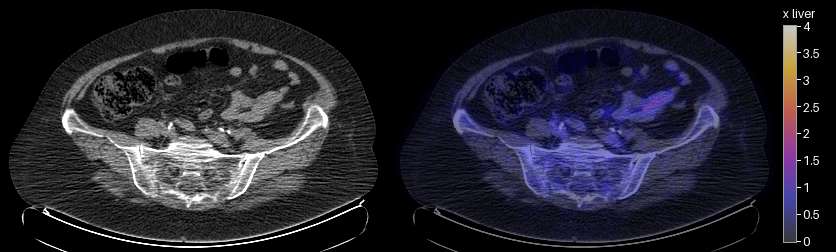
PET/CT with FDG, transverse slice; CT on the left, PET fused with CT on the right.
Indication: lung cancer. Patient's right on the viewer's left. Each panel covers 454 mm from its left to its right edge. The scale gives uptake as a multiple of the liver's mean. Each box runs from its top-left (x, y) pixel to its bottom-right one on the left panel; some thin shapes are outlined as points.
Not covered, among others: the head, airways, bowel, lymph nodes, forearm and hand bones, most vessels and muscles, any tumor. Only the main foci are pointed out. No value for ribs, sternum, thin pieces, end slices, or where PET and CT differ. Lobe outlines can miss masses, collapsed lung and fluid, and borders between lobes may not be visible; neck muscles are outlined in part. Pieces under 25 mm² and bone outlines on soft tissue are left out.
The slice passes through the pelvis.
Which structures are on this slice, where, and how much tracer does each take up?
Outlined structures:
- Left iliac artery: (226, 128) to (233, 134)
- Right iliac artery: (157, 121) to (164, 125)
- Left iliac vein: (206, 129) to (228, 146)
- Right iliac vein: (161, 127) to (171, 135)
- Left deep back muscles: (198, 203) to (211, 208)
- Right deep back muscles: (160, 193) to (182, 207)
- Left gluteus maximus: (233, 175) to (301, 208); mean uptake 0.2 times the liver's
- Right gluteus maximus: (95, 170) to (135, 200); mean uptake 0.2 times the liver's
- Left gluteus medius: outline (319, 129) (323, 132) (323, 140) (308, 164) (254, 181) (259, 166) (266, 158) (295, 147); mean uptake 0.3 times the liver's
- Right gluteus medius: (72, 134) to (130, 177); mean uptake 0.3 times the liver's
- Left iliopsoas: outline (301, 121) (297, 133) (291, 139) (255, 151) (245, 148) (233, 134) (239, 128) (247, 128) (259, 139) (275, 139) (288, 134); mean uptake 0.3 times the liver's
- Right iliopsoas: (98, 118) to (159, 145); mean uptake 0.4 times the liver's
- Left ilium: outline (312, 105) (321, 108) (327, 118) (326, 125) (318, 127) (296, 143) (266, 154) (257, 163) (246, 189) (233, 198) (227, 198) (246, 155) (268, 151) (296, 136); mean uptake 0.6 times the liver's
- Right ilium: outline (67, 110) (72, 110) (86, 127) (107, 134) (124, 146) (138, 146) (142, 164) (146, 166) (153, 181) (153, 195) (147, 195) (137, 187) (127, 155) (107, 138) (80, 131) (68, 132) (62, 122); mean uptake 0.6 times the liver's
- Sacrum: (140, 142) to (245, 206); mean uptake 0.6 times the liver's